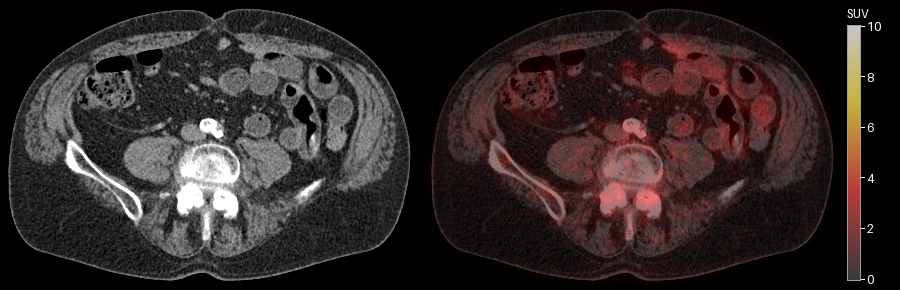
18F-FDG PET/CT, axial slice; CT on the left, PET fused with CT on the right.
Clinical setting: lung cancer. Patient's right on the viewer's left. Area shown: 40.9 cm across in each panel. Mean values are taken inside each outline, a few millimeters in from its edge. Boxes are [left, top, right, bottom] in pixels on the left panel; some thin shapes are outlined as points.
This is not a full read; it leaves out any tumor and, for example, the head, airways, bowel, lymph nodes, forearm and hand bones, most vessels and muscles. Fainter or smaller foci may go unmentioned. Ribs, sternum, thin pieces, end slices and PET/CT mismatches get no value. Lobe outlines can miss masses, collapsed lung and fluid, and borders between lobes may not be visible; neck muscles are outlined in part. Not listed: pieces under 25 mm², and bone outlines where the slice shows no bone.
Level of the iliac crests.
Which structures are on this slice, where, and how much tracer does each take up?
Left common iliac artery at [212, 123, 223, 138]. The right common iliac artery is at [201, 119, 214, 131]. The inferior vena cava is at [181, 125, 203, 139], SUVmean 1.4. The left deep back muscles are at [215, 206, 283, 255], SUVmean 0.7. The right deep back muscles are at [144, 205, 198, 253], SUVmean 0.7. Right gluteus medius [78, 177, 121, 213]: SUVmean 0.6. Left psoas [244, 140, 288, 182]: SUVmean 1.0. The right psoas is at [125, 137, 175, 179], SUVmean 1.1. Left ilium at [295, 180, 320, 204]. Right ilium outline 68,140 74,140 104,176 134,192 141,208 137,224 112,191 94,178 73,170 65,162: SUVmean 1.2. The vertebrae (parts of two levels) are at [179, 143, 240, 181] and outline 190,183 211,186 211,188 204,188 201,195 187,196 184,200 183,211 179,211 178,197 176,196 182,188 and [215, 189, 237, 216] and [161, 192, 169, 198] and [185, 196, 201, 208] and [213, 197, 231, 218] and [202, 219, 209, 239], SUVmean 1.5.